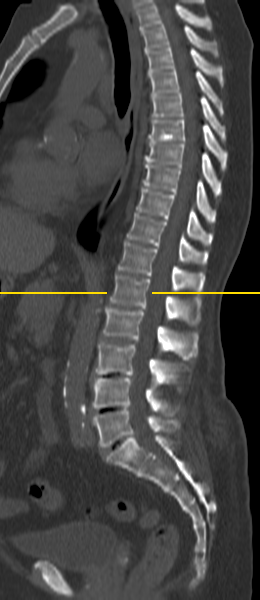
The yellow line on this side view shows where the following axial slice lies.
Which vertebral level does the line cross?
The slice is at L1.
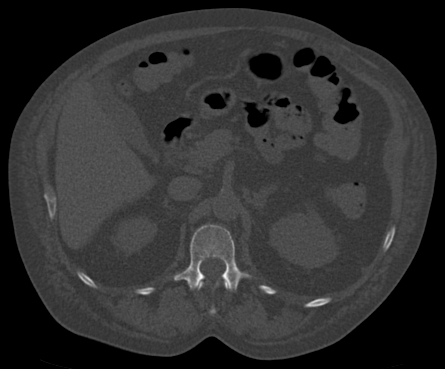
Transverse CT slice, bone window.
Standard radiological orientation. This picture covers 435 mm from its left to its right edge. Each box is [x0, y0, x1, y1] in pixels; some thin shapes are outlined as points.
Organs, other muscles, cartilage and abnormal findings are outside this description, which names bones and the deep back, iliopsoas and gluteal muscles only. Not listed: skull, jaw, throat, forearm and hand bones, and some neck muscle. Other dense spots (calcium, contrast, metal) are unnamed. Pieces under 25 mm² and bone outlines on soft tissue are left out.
| Structure | Location |
|---|---|
| L1 vertebra | [174, 224, 250, 289] |
| left 10th rib | [384, 225, 395, 249] |
| left 11th rib | [307, 298, 330, 306] |
| left 12th rib | [261, 285, 276, 294] |
| right 10th rib | [44, 195, 55, 217] |
| right 11th rib | [77, 272, 95, 286] |
| right 12th rib | [136, 287, 152, 294] |
| left deep back muscles | [221, 289, 293, 335] |
| right deep back muscles | [120, 289, 204, 332] |